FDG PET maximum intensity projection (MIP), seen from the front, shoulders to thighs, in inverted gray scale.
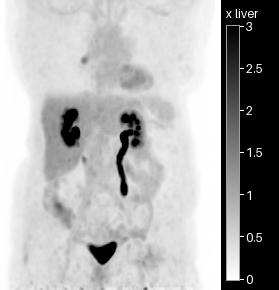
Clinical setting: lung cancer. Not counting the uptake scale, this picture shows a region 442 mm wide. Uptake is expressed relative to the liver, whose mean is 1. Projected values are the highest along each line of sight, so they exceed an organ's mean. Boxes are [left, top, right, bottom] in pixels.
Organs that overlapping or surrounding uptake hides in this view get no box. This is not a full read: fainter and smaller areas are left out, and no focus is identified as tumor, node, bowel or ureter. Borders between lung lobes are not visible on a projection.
| Structure | Location | Uptake |
|---|---|---|
| liver | [39, 97, 136, 185] | around 1.0 on the scale as projected |
| spleen | [132, 94, 174, 128] | around 0.7 on the scale as projected |
| right kidney | [53, 104, 82, 153] | peak above the display maximum of 3 x liver |
| left kidney | [114, 107, 147, 155] | peak above the display maximum of 3 x liver |
| bladder | [87, 239, 117, 265] | peak above the display maximum of 3 x liver |
Further areas of uptake project over the abdomen or pelvis at [115, 147, 127, 195]; peak above the display maximum of 3 x liver.